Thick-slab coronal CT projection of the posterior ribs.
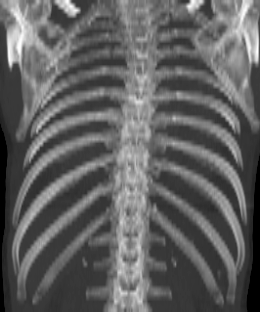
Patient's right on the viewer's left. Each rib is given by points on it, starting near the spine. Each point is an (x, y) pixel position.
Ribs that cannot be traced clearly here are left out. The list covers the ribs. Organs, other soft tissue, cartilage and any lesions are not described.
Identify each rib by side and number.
Right 1st rib: (103, 6) (86, 16)
Right 2nd rib: (68, 30)
Left 2nd rib: (183, 5) (206, 19)
Right 3rd rib: (108, 26) (88, 27)
Left 3rd rib: (165, 20)
Right 4th rib: (111, 37) (90, 41)
Left 4th rib: (169, 36) (189, 32)
Right 5th rib: (112, 53) (91, 57) (70, 64)
Left 5th rib: (170, 51) (191, 53)
Right 6th rib: (112, 71) (90, 74) (69, 81)
Left 6th rib: (169, 74) (190, 74) (211, 80)
Right 7th rib: (110, 93) (89, 95) (67, 101)
Left 7th rib: (168, 94) (188, 97) (209, 101)
Right 8th rib: (107, 114) (86, 118) (65, 125)
Left 8th rib: (165, 118) (185, 119) (206, 127)
Right 9th rib: (105, 137) (84, 140) (62, 152)
Left 9th rib: (163, 141) (183, 146) (203, 156)
Right 10th rib: (103, 161) (80, 172) (59, 187)
Left 10th rib: (160, 164) (180, 172) (201, 184)
Right 11th rib: (100, 190) (80, 206) (59, 225)
Left 11th rib: (159, 189) (180, 204) (200, 222)
Right 12th rib: (100, 220) (79, 240) (58, 265)
Left 12th rib: (159, 218) (179, 239) (199, 264)